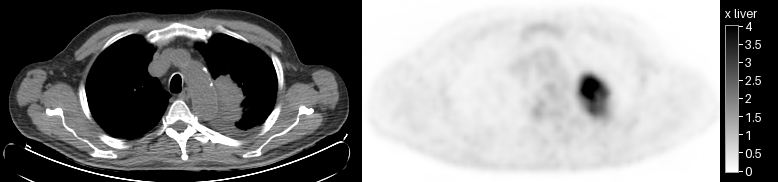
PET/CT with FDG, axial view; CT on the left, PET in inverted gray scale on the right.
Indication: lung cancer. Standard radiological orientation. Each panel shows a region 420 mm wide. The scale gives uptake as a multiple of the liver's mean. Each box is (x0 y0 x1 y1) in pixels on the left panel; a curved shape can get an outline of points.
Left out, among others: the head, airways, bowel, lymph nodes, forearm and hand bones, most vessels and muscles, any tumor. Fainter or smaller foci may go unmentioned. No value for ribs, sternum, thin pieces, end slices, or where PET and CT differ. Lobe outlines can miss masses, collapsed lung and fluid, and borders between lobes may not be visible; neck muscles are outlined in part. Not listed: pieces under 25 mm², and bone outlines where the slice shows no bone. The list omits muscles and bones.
The slice passes through the chest.
Outlined structures:
- Left upper lobe: (200 35 276 122); mean uptake 0.3 times the liver's
- Right upper lobe: (86 36 166 138); mean uptake 0.3 times the liver's
- Aorta: (176 53 234 117); mean uptake 0.7 times the liver's
Focal uptake in the left lung field, in or next to the left upper lobe, at (216 73 248 118): peak over 4 x liver, where the scale ends.